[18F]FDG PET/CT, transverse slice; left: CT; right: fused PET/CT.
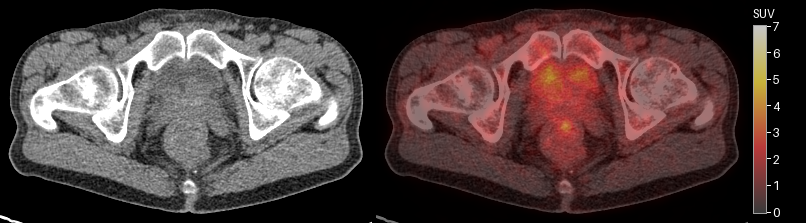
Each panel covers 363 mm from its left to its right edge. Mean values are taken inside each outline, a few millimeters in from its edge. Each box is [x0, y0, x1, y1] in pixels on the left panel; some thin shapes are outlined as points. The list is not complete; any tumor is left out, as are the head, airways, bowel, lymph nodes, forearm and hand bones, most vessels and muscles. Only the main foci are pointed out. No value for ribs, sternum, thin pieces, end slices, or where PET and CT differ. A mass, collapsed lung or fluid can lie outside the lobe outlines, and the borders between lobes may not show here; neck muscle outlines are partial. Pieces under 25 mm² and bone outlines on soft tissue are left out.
Pelvic level.
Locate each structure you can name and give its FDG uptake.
[{"structure": "urinary bladder", "location": "[155, 60, 221, 96]", "uptake": "peak SUV 4.3 in this picture"}, {"structure": "left femoral artery", "location": "[260, 33, 270, 44]"}, {"structure": "right femoral artery", "location": "[103, 37, 113, 47]"}, {"structure": "left femoral vein", "location": "[245, 34, 261, 49]"}, {"structure": "right femoral vein", "location": "[114, 37, 124, 47]"}, {"structure": "left gluteus maximus", "location": "[211, 130, 346, 192]", "uptake": "SUVmean 0.6"}, {"structure": "right gluteus maximus", "location": "[25, 133, 170, 195]", "uptake": "SUVmean 0.5"}, {"structure": "left iliopsoas", "location": "[274, 37, 304, 56]", "uptake": "SUVmean 0.9"}, {"structure": "right iliopsoas", "location": "[68, 43, 99, 62]", "uptake": "SUVmean 0.8"}, {"structure": "left acetabulum, ischium and pubic bone", "location": "outline 196,30 212,31 237,53 261,59 250,77 250,93 254,99 256,93 268,105 282,108 289,116 258,139 251,138 239,66 228,61 225,67 217,67 207,59 188,56 186,39", "uptake": "SUVmean 1.6"}, {"structure": "right acetabulum, ischium and pubic bone", "location": "outline 160,31 181,34 184,52 156,70 150,69 144,61 136,63 130,76 133,95 125,135 121,141 111,141 93,121 94,113 112,105 114,100 122,99 122,79 116,66 132,59", "uptake": "SUVmean 1.7"}, {"structure": "coccyx or lowest sacrum", "location": "[185, 179, 195, 192]"}, {"structure": "left femur", "location": "[254, 57, 337, 125]", "uptake": "SUVmean 0.9"}, {"structure": "right femur", "location": "[29, 65, 117, 129]", "uptake": "SUVmean 1.0"}]
Increased uptake in or close to the urinary bladder lies at [172, 74, 177, 79]; peak SUV 4.3 in this picture.